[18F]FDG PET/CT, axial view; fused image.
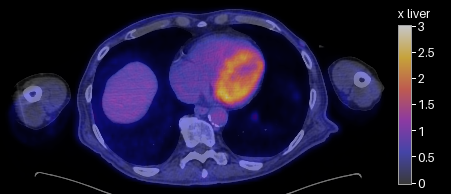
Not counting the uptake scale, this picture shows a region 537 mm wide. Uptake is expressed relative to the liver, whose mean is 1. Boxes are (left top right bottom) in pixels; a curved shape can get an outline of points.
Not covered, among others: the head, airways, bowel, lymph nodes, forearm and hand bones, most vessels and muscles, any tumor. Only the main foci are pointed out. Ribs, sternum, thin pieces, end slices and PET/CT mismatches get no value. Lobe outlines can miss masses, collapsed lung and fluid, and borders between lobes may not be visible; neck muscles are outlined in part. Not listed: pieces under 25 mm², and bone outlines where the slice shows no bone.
Lower chest and upper abdomen.
Anatomy and uptake:
- Liver: (105 64 154 120); mean uptake on this slice 0.9 times the whole liver's mean
- Left lower lobe: (222 67 308 156); mean uptake 0.2 times the liver's
- Right lower lobe: (92 74 192 165); mean uptake 0.4 times the liver's
- Right middle lobe: (97 28 191 83); mean uptake 0.2 times the liver's
- Left upper lobe: outline 238,25 260,27 282,37 300,55 304,66 283,71 263,83 266,72 263,53 248,35 231,28; mean uptake 0.1 times the liver's
- Myocardium: outline 245,41 261,49 265,58 265,70 258,90 249,101 242,105 231,106 225,103 223,98 236,100 250,91 261,68 259,53 248,46 239,49 218,77 215,91 211,84 211,77 225,55; mean uptake 1.2 times the liver's
- Right atrium: (168 60 207 102); mean uptake 0.8 times the liver's
- Left ventricle: (216 47 260 99); mean uptake 1.9 times the liver's
- Right ventricle: (189 34 246 81); mean uptake 0.9 times the liver's
- Aorta: (208 108 227 126); mean uptake 0.9 times the liver's
- Inferior vena cava: (191 99 198 104)
- Left deep back muscles: (207 162 239 176); mean uptake 0.4 times the liver's
- Right deep back muscles: (165 162 200 177); mean uptake 0.5 times the liver's
- Left humerus: (354 72 370 87); mean uptake 0.4 times the liver's
- Right humerus: (23 85 41 101); mean uptake 0.5 times the liver's
- Sternum: (199 22 205 26)
- Vertebrae (parts of two levels): (184 119 214 147) and (180 150 226 167) and (202 170 206 176); mean uptake 0.5 times the liver's
- Right ribs: (126 29 135 38) and (98 47 109 59) and (86 85 91 101) and (92 123 105 147) and (133 167 158 175)
- Left ribs: (270 21 279 30) and (302 51 310 68) and (309 88 315 107) and (284 130 303 153) and (240 161 262 170)